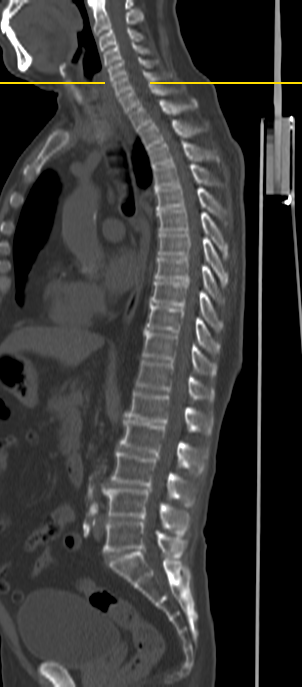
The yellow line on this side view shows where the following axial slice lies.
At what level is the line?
Level: C6.
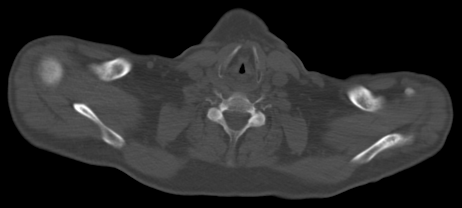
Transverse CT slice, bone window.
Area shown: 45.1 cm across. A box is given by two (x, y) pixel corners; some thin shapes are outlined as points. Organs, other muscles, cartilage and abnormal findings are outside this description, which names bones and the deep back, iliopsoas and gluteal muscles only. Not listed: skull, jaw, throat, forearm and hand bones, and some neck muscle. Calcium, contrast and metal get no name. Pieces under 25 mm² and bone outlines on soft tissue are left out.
C6 at outline (215, 91) (224, 99) (239, 94) (251, 102) (262, 96) (262, 100) (253, 106) (260, 111) (256, 117) (263, 123) (249, 126) (234, 140) (222, 124) (211, 118) (222, 118) (231, 130) (236, 131) (248, 123) (252, 114) (227, 109) (220, 112) (217, 108) (221, 99) and (206, 98)-(216, 104) and (261, 105)-(270, 109). The part of C7 is at (208, 108)-(223, 118) and (257, 113)-(265, 121). Left clavicle at (347, 86)-(390, 113). The right clavicle is at (86, 58)-(132, 80). Right humerus at (37, 55)-(66, 89). Left scapula: outline (412, 129) (413, 136) (409, 141) (384, 149) (365, 162) (350, 163) (352, 158) (382, 136) (404, 134) and (404, 89)-(417, 123). Right scapula at outline (79, 102) (86, 103) (124, 139) (125, 144) (119, 147) (107, 142) (98, 126) (74, 109) (73, 104). The left paraspinal muscles (part) are at (240, 130)-(274, 161). Right paraspinal muscles (part) at (191, 124)-(222, 155).